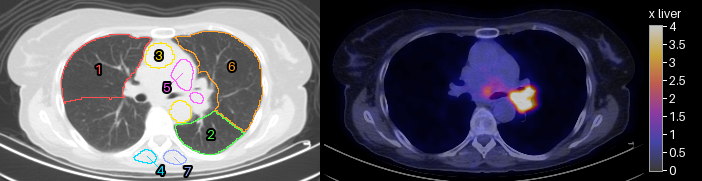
PET/CT with FDG, axial slice (lung window); CT on the left, PET fused with CT on the right.
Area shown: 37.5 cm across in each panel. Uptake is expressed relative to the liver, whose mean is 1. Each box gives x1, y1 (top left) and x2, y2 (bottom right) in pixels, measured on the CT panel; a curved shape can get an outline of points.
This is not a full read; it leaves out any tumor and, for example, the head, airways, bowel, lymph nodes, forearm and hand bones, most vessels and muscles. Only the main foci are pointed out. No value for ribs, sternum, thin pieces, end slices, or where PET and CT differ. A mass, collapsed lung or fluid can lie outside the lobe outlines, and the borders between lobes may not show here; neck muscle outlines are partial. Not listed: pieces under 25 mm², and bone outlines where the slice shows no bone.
Thoracic level.
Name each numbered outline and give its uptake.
1: right upper lobe, mean uptake 0.2 times the liver's
2: left lower lobe, mean uptake 0.2 times the liver's
3: aorta, mean uptake 0.7 times the liver's
4: right deep back muscles, mean uptake 0.4 times the liver's
5: pulmonary artery, mean uptake 0.7 times the liver's
6: left upper lobe, mean uptake 0.2 times the liver's
7: left deep back muscles, mean uptake 0.3 times the liver's
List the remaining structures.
Right lower lobe: x1=64 y1=98 x2=150 y2=153; mean uptake 0.2 times the liver's
Left scapula: x1=245 y1=115 x2=277 y2=147
Right scapula: x1=40 y1=111 x2=77 y2=146
Sternum: x1=151 y1=28 x2=174 y2=38
Vertebrae (parts of two levels): x1=147 y1=109 x2=171 y2=135 and x1=149 y1=139 x2=158 y2=147 and x1=160 y1=140 x2=170 y2=147 and x1=152 y1=147 x2=166 y2=156
Right ribs: x1=85 y1=33 x2=102 y2=41 and x1=56 y1=63 x2=63 y2=81 and x1=56 y1=96 x2=64 y2=116 and x1=71 y1=131 x2=89 y2=151 and x1=118 y1=133 x2=147 y2=155
Left ribs: x1=218 y1=27 x2=231 y2=33 and x1=254 y1=49 x2=264 y2=63 and x1=262 y1=79 x2=267 y2=95 and x1=249 y1=111 x2=260 y2=133 and outline 173,133 189,150 205,156 221,155 221,158 203,159 186,154 172,140 171,135
Increased uptake in the chest, left of the midline, next to the left upper lobe and the pulmonary artery covers x1=157 y1=81 x2=214 y2=113 (peak over 4 x liver, where the scale ends).